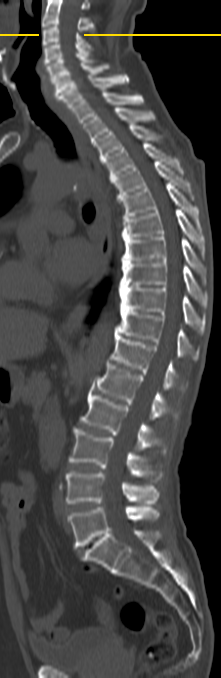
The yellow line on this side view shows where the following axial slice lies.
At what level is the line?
The line runs through the body of C3.
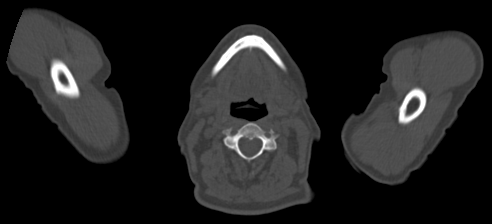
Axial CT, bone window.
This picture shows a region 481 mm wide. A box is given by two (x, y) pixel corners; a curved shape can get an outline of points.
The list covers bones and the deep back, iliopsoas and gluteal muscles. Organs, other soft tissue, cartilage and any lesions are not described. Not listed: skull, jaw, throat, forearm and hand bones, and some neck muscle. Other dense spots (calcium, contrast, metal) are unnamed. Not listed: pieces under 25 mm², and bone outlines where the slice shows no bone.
Anatomy:
C3 vertebra: (222, 123)-(278, 159)
Left humerus: (398, 86)-(426, 125)
Right humerus: (50, 58)-(79, 99)